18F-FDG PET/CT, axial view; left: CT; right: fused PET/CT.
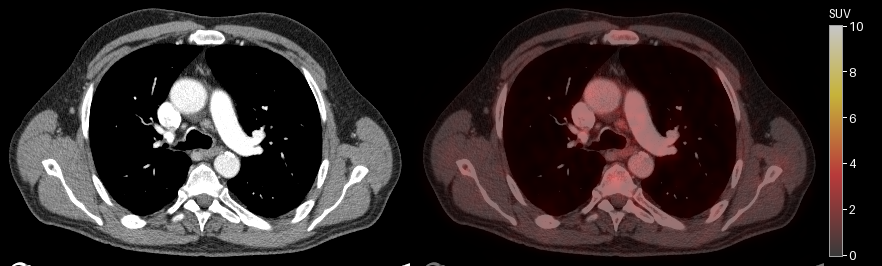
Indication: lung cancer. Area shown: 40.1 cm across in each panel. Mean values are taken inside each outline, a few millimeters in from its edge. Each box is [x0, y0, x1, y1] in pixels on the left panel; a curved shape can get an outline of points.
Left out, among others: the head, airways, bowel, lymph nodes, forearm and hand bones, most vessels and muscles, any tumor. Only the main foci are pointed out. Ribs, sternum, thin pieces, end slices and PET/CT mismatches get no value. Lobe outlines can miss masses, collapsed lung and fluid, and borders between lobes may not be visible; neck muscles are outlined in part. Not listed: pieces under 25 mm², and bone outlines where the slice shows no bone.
The slice passes through the chest.
The left lower lobe is at [227, 161, 305, 217], SUVmean about 0.6. Right lower lobe at [159, 161, 191, 208]. Left upper lobe [205, 45, 321, 193]: SUVmean about 0.5. Right upper lobe, [90, 45, 201, 214], SUVmean about 0.5. The aorta is at [170, 80, 206, 113] and [213, 152, 240, 177], SUVmean about 1.7. Pulmonary artery, [210, 89, 252, 154], SUVmean about 1.7. The left deep back muscles are at [207, 217, 240, 236], SUVmean about 0.6. The right deep back muscles are at [167, 215, 197, 234], SUVmean about 0.6. The left scapula is at outline 357,166 365,167 367,172 345,190 336,206 309,228 316,218 339,199. The right scapula is at outline 47,159 56,162 73,196 90,213 99,218 101,223 76,205 61,180 46,171 43,161. The sternum is at [193, 30, 224, 43]. The vertebrae (parts of two levels) are at [185, 165, 221, 194] and [209, 198, 238, 222] and [185, 200, 198, 210] and [196, 212, 208, 230] and [173, 214, 183, 221], SUVmean about 2.2. The right ribs are at [82, 85, 92, 133] and [93, 175, 111, 204] and [168, 191, 185, 212] and [122, 215, 144, 227]. The left ribs are at [302, 68, 325, 117] and [318, 160, 328, 185] and outline 225,188 235,203 271,227 261,228 247,224 220,198 and [293, 200, 314, 221].